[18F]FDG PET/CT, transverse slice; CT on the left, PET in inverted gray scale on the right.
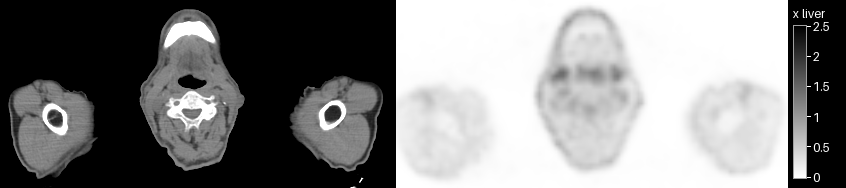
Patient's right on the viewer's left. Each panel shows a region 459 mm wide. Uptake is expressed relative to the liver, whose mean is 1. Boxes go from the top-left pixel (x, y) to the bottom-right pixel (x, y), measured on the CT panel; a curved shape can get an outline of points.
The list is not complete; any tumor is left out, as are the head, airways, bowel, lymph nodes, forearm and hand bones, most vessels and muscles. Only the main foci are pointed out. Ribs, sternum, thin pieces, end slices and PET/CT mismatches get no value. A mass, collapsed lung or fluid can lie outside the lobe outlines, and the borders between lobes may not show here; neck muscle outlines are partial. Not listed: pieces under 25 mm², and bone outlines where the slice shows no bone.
Level of the middle cervical spine.
On this slice:
Left humerus: (319, 99) to (346, 129); about 0.2 x liver
Right humerus: (42, 103) to (66, 134); about 0.2 x liver
Cervical vertebra: (167, 91) to (215, 130); about 0.6 x liver